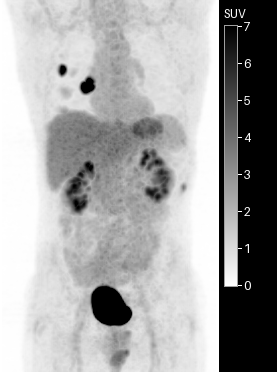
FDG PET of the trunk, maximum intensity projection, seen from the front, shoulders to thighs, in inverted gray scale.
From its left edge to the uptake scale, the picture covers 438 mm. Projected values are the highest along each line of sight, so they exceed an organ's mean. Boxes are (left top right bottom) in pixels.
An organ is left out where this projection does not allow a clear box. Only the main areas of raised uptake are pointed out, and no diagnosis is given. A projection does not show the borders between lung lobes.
[{"structure": "heart", "location": "(88 73 155 126)", "uptake": "peak SUV 3.3 in this picture"}, {"structure": "liver", "location": "(43 111 155 194)", "uptake": "projected value about SUV 3.3"}, {"structure": "left kidney", "location": "(133 143 176 206)", "uptake": "peak above SUV 7, the top of the scale"}, {"structure": "right kidney", "location": "(58 157 98 216)", "uptake": "peak above SUV 7, the top of the scale"}, {"structure": "urinary bladder", "location": "(90 284 132 327)", "uptake": "peak above SUV 7, the top of the scale"}]
A focus of increased uptake lies in the right lung field, in or next to the right middle lobe, at (80 76 96 94); peak above SUV 7, the top of the scale. There is a focus of increased uptake in the right lung field, in or next to the right upper lobe (peak above SUV 7, the top of the scale), at (58 64 66 76).